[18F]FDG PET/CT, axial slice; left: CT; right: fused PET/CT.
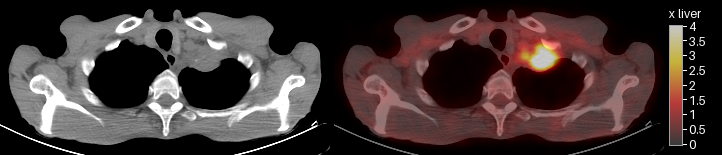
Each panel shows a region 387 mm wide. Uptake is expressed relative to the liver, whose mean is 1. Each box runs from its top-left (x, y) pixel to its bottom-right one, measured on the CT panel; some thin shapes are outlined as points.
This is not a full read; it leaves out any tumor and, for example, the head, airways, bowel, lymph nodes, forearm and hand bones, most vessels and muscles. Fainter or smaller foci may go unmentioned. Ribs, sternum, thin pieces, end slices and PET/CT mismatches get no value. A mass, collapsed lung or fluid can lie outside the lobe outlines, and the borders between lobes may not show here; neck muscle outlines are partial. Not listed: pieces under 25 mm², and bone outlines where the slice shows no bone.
Thoracic level.
Anatomy and uptake:
- Left upper lobe: (179, 59) to (248, 108); mean uptake 0.2 times the liver's
- Right upper lobe: (91, 41) to (167, 106); mean uptake 0.1 times the liver's
- Left thyroid lobe: (167, 26) to (179, 52)
- Right thyroid lobe: (145, 25) to (159, 42)
- Left deep back muscles: (171, 115) to (191, 131); mean uptake 0.5 times the liver's
- Right deep back muscles: (135, 111) to (160, 130); mean uptake 0.4 times the liver's
- Left clavicle: (187, 18) to (213, 34)
- Right clavicle: (115, 18) to (140, 35)
- Left scapula: outline (290, 75) (302, 76) (304, 82) (288, 93) (288, 126) (285, 129) (280, 129) (281, 117) (275, 108) (266, 111) (255, 109) (239, 117) (246, 109) (256, 104) (266, 104) (274, 98); mean uptake 0.5 times the liver's
- Right scapula: outline (40, 74) (46, 76) (65, 94) (68, 101) (85, 110) (57, 106) (52, 113) (50, 132) (45, 132) (40, 127) (46, 97) (30, 87) (31, 79); mean uptake 0.5 times the liver's
- Vertebrae (parts of three levels): (155, 70) to (176, 84) and (153, 83) to (178, 99) and outline (152, 103) (164, 109) (181, 106) (169, 119) (166, 134) (163, 133) (161, 117) (149, 107) and (173, 103) to (180, 106) and (184, 112) to (195, 120)
- Right ribs: (106, 42) to (118, 50) and (83, 62) to (94, 74) and (86, 90) to (99, 104)
- Left ribs: (209, 41) to (224, 49) and (238, 57) to (251, 67) and (250, 74) to (258, 89) and (187, 106) to (234, 116)
Focal uptake in the chest, left of the midline, next to the left upper lobe, at (182, 40) to (227, 71): peak above 4 times the liver's mean, the top of the scale.